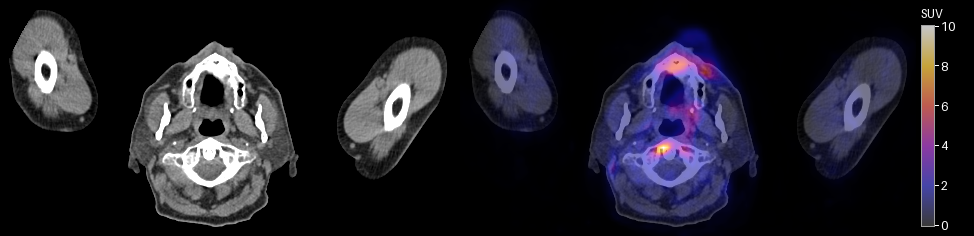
18F-FDG PET/CT, transverse slice; CT on the left, PET fused with CT on the right.
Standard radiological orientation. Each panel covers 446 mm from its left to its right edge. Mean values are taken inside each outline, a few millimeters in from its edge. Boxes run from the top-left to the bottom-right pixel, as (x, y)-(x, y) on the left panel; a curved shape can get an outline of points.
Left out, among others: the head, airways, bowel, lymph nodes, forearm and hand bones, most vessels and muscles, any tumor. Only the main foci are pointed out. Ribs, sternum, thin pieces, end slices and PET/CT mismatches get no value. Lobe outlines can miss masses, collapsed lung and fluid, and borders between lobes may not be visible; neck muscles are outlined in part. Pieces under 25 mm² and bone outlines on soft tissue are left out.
Level of the upper cervical spine.
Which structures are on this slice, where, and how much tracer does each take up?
The left humerus is at (384, 84)-(409, 132), SUVmean about 0.9. Right humerus (35, 51)-(56, 94): SUVmean about 0.9. Cervical vertebrae (parts of two levels) at outline (209, 138) (252, 153) (254, 158) (241, 164) (231, 177) (212, 186) (192, 180) (184, 171) (182, 157) (176, 159) (179, 166) (163, 161) (167, 153) (183, 153) and (203, 145)-(214, 158).
A focus of increased uptake lies at the edge of the spine, at (192, 138)-(212, 159); peak over SUV 10, where the scale ends. An area of increased uptake lies at the level of the upper neck, over 4 cm in front of the spine, covering (193, 47)-(259, 80); peak SUV 6.2 in this picture. There is a focus of increased uptake at the level of the upper neck, left of the midline, next to the spine (peak SUV 4.6 in this picture), at (207, 101)-(241, 144). Focal uptake at the edge of the spine, at (215, 146)-(228, 156): peak SUV 4.6 in this picture. A focus of increased uptake lies at the level of the upper neck, far right of the midline, at (150, 162)-(154, 171); peak SUV 3.0 in this picture. At the edge of a vertebra, degenerative change or muscle can take up FDG; infection, inflammation or a tumor can look the same.